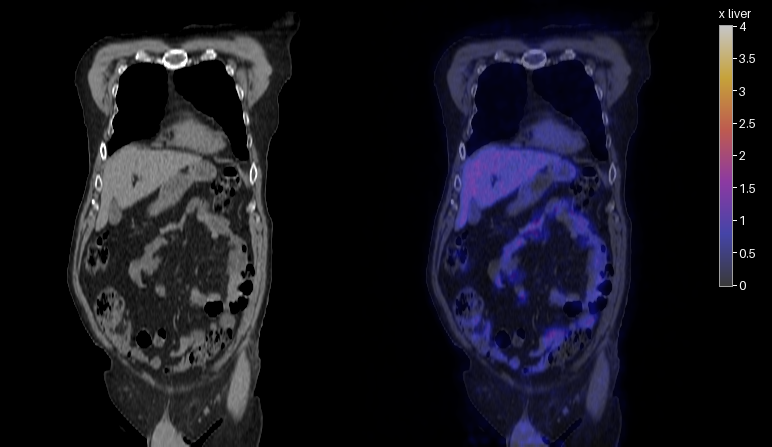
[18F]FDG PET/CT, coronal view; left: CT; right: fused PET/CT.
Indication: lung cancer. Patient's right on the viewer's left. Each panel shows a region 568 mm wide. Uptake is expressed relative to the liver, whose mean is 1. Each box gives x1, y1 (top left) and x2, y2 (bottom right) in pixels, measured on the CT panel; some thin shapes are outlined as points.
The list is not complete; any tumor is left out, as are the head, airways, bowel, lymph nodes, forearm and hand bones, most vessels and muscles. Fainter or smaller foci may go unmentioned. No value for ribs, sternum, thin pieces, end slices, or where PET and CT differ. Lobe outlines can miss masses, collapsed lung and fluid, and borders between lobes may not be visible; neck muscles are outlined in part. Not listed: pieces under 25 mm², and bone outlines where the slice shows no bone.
The plane lies in the front part of the trunk.
Gallbladder x1=109 y1=200 x2=120 y2=224: about 0.6 x liver. The liver is at x1=96 y1=147 x2=200 y2=230, here 0.9 times the whole liver's mean. Middle lobe of the right lung x1=109 y1=106 x2=162 y2=152: about 0.2 x liver. Upper lobe of the left lung, x1=175 y1=63 x2=247 y2=158, about 0.2 x liver. The upper lobe of the right lung is at x1=117 y1=66 x2=166 y2=108, about 0.2 x liver. Stomach with its contents, outline 201,159 205,159 206,163 212,163 215,166 215,177 212,180 193,180 190,187 187,188 174,205 167,205 166,208 161,209 161,212 151,215 151,206 156,202 164,181 168,181 177,172 186,172 191,163 200,163, about 0.5 x liver. Heart muscle at x1=213 y1=131 x2=224 y2=146. Right ventricle x1=169 y1=113 x2=217 y2=152: about 0.6 x liver. The sternum is at x1=163 y1=50 x2=186 y2=68. The right ribs are at x1=137 y1=53 x2=138 y2=58 and x1=119 y1=66 x2=125 y2=74 and x1=112 y1=84 x2=117 y2=96 and x1=109 y1=122 x2=112 y2=133 and x1=100 y1=144 x2=105 y2=158 and x1=95 y1=175 x2=101 y2=190. Left ribs: x1=211 y1=50 x2=215 y2=55 and x1=226 y1=66 x2=233 y2=74 and x1=236 y1=88 x2=242 y2=99 and x1=243 y1=113 x2=248 y2=124 and x1=250 y1=163 x2=256 y2=180.